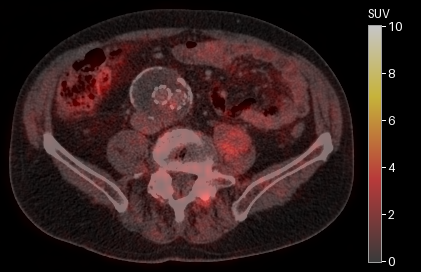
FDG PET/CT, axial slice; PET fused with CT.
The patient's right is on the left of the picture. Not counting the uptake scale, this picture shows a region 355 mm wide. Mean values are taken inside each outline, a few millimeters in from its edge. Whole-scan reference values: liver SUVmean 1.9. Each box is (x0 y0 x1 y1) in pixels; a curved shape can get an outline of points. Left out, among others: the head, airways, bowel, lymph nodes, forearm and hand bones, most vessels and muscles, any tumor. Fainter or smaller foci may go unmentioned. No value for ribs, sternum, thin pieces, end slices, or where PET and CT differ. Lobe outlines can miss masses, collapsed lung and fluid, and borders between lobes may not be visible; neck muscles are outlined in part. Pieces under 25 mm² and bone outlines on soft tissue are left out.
Lower abdomen, at the iliac crests.
Outlined structures:
Aorta: (135 69 188 119); SUVmean 0.9, below the liver
Inferior vena cava: (130 113 160 134); SUVmean 1.3, below the liver
Left deep back muscles: (189 204 231 242); SUVmean 1.1
Right deep back muscles: (127 193 174 240); SUVmean 0.8
Left gluteus medius: outline 313,163 319,164 319,169 291,199 265,211 253,211 256,201 264,193; SUVmean 0.8
Right gluteus medius: outline 53,161 58,161 97,187 106,196 108,205 99,205 62,180 53,168; SUVmean 0.7
Left psoas: (213 126 252 171); SUVmean 2.3
Right psoas: (107 130 146 171); SUVmean 0.9
Right iliacus: (92 166 101 171)
Left ilium: outline 324,132 331,136 332,149 323,159 273,183 251,204 245,219 235,220 232,204 253,181 299,158; SUVmean 1.0
Right ilium: outline 44,132 51,133 79,163 115,184 128,201 125,211 119,212 105,192 47,152 42,145; SUVmean 0.7
Vertebrae (parts of two levels): (153 129 197 165) and (170 158 234 195) and (147 164 171 195) and (135 173 142 177) and (155 183 171 197) and (193 187 208 199) and (169 195 192 222); SUVmean 1.6